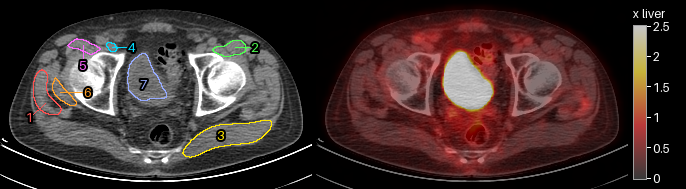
18F-FDG PET/CT, transverse slice; left: CT; right: fused PET/CT.
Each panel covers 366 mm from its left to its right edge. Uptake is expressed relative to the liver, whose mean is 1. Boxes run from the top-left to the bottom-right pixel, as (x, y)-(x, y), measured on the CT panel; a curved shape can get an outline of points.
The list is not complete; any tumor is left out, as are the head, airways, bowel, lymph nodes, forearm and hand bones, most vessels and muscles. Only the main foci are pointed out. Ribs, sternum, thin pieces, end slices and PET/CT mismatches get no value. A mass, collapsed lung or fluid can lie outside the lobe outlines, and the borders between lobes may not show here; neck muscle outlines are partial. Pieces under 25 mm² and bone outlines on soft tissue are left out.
Pelvic level.
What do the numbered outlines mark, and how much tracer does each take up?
1: right gluteus medius, mean uptake 0.3 times the liver's
2: left iliopsoas, mean uptake 0.4 times the liver's
3: left gluteus maximus, mean uptake 0.3 times the liver's
4: right external iliac or femoral vein
5: right iliopsoas, mean uptake 0.4 times the liver's
6: right gluteus minimus
7: urinary bladder, peak above 2.5 times the liver's mean, the top of the scale
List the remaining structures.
Left external iliac or femoral artery: (208, 38)-(216, 45)
Right external iliac or femoral artery: (96, 37)-(106, 44)
Left external iliac or femoral vein: (195, 43)-(206, 53)
Right gluteus maximus: (39, 116)-(131, 158); mean uptake 0.3 times the liver's
Left gluteus medius: (248, 109)-(265, 117)
Left gluteus minimus: (245, 71)-(261, 101)
Left hip bone around the acetabulum: (189, 53)-(234, 115); mean uptake 0.3 times the liver's
Right hip bone around the acetabulum: (76, 53)-(123, 114); mean uptake 0.4 times the liver's
Sacrum: (130, 148)-(180, 162)
Left femur: (208, 60)-(245, 97); mean uptake 0.1 times the liver's
Right femur: (69, 60)-(103, 94); mean uptake 0.2 times the liver's